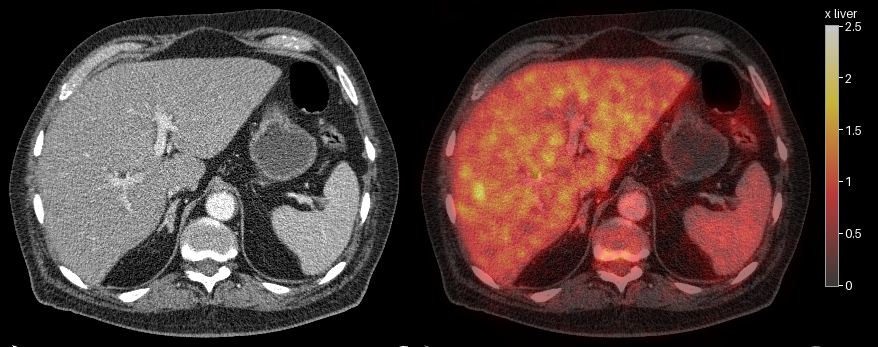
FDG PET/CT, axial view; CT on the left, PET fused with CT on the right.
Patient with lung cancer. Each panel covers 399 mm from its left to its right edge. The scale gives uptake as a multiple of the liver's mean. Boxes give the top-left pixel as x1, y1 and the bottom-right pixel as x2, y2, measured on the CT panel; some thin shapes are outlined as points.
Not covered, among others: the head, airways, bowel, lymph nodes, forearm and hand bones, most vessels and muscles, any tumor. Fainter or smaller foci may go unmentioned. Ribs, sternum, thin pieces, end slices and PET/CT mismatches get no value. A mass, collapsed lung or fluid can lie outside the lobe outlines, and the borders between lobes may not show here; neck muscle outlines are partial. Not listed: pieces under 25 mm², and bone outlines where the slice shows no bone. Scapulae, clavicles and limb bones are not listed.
Abdominal level.
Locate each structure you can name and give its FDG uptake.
[{"structure": "right adrenal gland", "location": "x1=158 y1=200 x2=177 y2=232"}, {"structure": "liver", "location": "x1=38 y1=57 x2=281 y2=284", "uptake": "here 1.1 times the whole liver's mean"}, {"structure": "spleen", "location": "x1=272 y1=161 x2=359 y2=274", "uptake": "mean uptake 0.7 times the liver's"}, {"structure": "stomach", "location": "x1=250 y1=101 x2=315 y2=180", "uptake": "mean uptake 0.2 times the liver's"}, {"structure": "aorta", "location": "x1=206 y1=192 x2=234 y2=220", "uptake": "mean uptake 0.8 times the liver's"}, {"structure": "inferior vena cava", "location": "x1=167 y1=181 x2=183 y2=196"}, {"structure": "portal and splenic vein", "location": "x1=153 y1=112 x2=174 y2=157 and x1=115 y1=173 x2=143 y2=188 and x1=295 y1=193 x2=311 y2=202"}, {"structure": "left deep back muscles", "location": "x1=215 y1=281 x2=277 y2=308", "uptake": "mean uptake 0.2 times the liver's"}, {"structure": "right deep back muscles", "location": "x1=143 y1=283 x2=203 y2=308", "uptake": "mean uptake 0.2 times the liver's"}, {"structure": "vertebrae (parts of two levels)", "location": "x1=204 y1=220 x2=218 y2=225 and x1=183 y1=247 x2=225 y2=260 and outline 224,269 229,270 228,276 216,280 211,291 207,291 202,282 189,277 190,274 212,277 218,274 219,270 222,272"}, {"structure": "right ribs", "location": "x1=59 y1=84 x2=71 y2=99 and x1=35 y1=130 x2=43 y2=154 and x1=33 y1=193 x2=41 y2=222 and x1=59 y1=266 x2=85 y2=286 and x1=119 y1=289 x2=146 y2=300"}, {"structure": "left ribs", "location": "x1=336 y1=66 x2=357 y2=103 and x1=366 y1=137 x2=374 y2=159 and x1=361 y1=193 x2=369 y2=220 and x1=321 y1=263 x2=345 y2=283 and x1=264 y1=283 x2=289 y2=293"}]